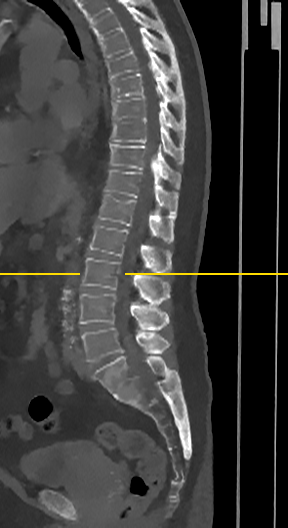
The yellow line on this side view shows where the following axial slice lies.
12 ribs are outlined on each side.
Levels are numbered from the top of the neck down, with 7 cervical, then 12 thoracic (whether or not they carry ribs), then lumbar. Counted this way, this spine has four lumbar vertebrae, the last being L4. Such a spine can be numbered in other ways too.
Level: L2.
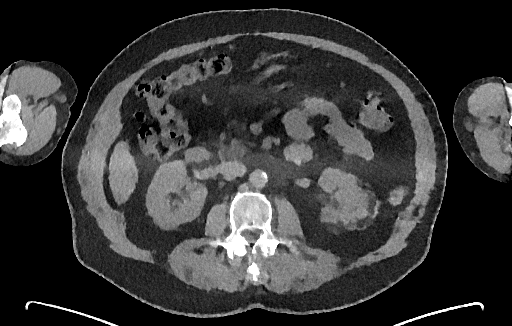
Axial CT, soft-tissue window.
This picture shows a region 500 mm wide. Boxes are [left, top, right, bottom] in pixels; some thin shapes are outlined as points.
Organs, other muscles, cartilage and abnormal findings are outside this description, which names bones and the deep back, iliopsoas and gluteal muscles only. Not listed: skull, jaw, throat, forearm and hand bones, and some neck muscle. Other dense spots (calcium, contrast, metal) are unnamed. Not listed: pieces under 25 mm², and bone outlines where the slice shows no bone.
[{"structure": "part of L1", "location": "[235, 246, 243, 254]"}, {"structure": "L2", "location": "outline 247,192 266,197 271,205 269,230 279,240 291,241 279,242 277,247 272,245 272,250 266,243 259,243 254,248 255,259 244,243 238,243 231,256 229,245 224,247 218,243 212,247 209,243 223,240 232,233 230,206 236,195"}, {"structure": "left paraspinal muscles", "location": "[263, 247, 331, 289]"}, {"structure": "right paraspinal muscles", "location": "[175, 249, 247, 289]"}, {"structure": "left psoas muscle", "location": "[275, 199, 300, 235]"}, {"structure": "right psoas muscle", "location": "[208, 203, 225, 235]"}]